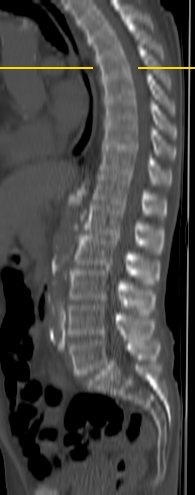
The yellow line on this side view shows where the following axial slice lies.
The slice is at T7.
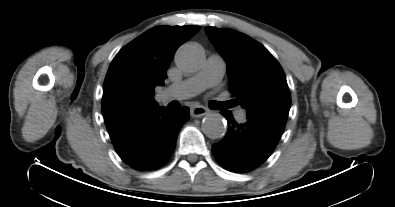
Axial CT, soft-tissue window.
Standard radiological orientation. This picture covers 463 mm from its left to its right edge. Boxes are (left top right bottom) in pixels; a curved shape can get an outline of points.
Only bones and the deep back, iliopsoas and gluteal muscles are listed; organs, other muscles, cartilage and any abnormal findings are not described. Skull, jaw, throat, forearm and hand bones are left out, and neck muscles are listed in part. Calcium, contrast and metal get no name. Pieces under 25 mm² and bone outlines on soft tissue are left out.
Anatomy:
T7 vertebra: (179 127 205 154) and (179 164 205 179)
Part of T8: (180 161 187 165) and (198 162 204 165)
Left 3rd rib: (265 45 277 57)
Left 4th rib: (287 77 293 89)
Left 5th rib: (289 107 295 119)
Left 6th rib: (282 130 289 142)
Left 7th rib: (267 150 280 167)
Left 8th rib: outline 208,151 212,161 223,170 242,176 250,176 251,179 233,180 220,176 206,161 205,154
Right 3rd rib: (109 47 119 60)
Right 4th rib: (96 86 101 99)
Right 5th rib: (96 113 102 124)
Right 6th rib: (101 131 108 141)
Right 7th rib: (109 151 122 169)
Right 8th rib: outline 177,152 179,158 162,176 153,178 141,177 168,166 174,160
Sternum: (180 14 212 24)
Left humerus: (337 85 356 107)
Right humerus: (33 66 54 90)
Left deep back muscles: (196 170 222 187)
Right deep back muscles: (165 169 188 185)